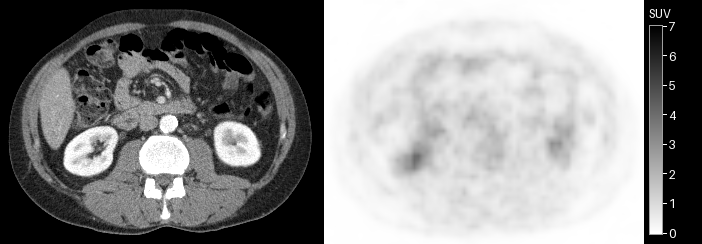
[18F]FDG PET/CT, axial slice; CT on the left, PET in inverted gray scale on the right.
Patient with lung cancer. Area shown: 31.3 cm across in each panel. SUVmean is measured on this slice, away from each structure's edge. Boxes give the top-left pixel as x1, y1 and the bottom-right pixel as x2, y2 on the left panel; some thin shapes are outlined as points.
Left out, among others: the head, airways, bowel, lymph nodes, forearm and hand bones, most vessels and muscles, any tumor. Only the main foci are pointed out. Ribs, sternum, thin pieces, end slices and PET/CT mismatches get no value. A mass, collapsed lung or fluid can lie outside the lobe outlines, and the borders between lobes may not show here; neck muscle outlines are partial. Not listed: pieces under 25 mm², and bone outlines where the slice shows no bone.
Abdomen.
[{"structure": "left kidney", "location": "x1=213 y1=122 x2=260 y2=166", "uptake": "SUVmean 1.7"}, {"structure": "right kidney", "location": "x1=64 y1=127 x2=117 y2=175", "uptake": "SUVmean 1.9"}, {"structure": "liver", "location": "x1=39 y1=68 x2=74 y2=149"}, {"structure": "aorta", "location": "x1=159 y1=114 x2=177 y2=132", "uptake": "SUVmean 1.6"}, {"structure": "inferior vena cava", "location": "x1=139 y1=116 x2=157 y2=130"}, {"structure": "left deep back muscles", "location": "x1=173 y1=187 x2=240 y2=223", "uptake": "SUVmean 0.7"}, {"structure": "right deep back muscles", "location": "x1=87 y1=188 x2=158 y2=226", "uptake": "SUVmean 0.8"}, {"structure": "left psoas", "location": "x1=187 y1=139 x2=214 y2=178", "uptake": "SUVmean 0.9"}, {"structure": "right psoas", "location": "x1=113 y1=140 x2=140 y2=179", "uptake": "SUVmean 0.9"}, {"structure": "vertebrae (parts of two levels)", "location": "x1=139 y1=136 x2=188 y2=173 and x1=144 y1=177 x2=154 y2=195 and x1=173 y1=177 x2=184 y2=195 and x1=147 y1=187 x2=160 y2=196 and x1=167 y1=187 x2=180 y2=198 and x1=162 y1=208 x2=168 y2=218", "uptake": "SUVmean 1.5"}]